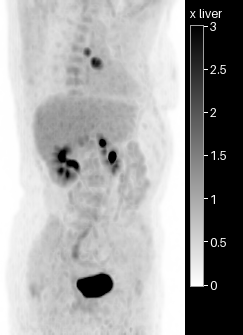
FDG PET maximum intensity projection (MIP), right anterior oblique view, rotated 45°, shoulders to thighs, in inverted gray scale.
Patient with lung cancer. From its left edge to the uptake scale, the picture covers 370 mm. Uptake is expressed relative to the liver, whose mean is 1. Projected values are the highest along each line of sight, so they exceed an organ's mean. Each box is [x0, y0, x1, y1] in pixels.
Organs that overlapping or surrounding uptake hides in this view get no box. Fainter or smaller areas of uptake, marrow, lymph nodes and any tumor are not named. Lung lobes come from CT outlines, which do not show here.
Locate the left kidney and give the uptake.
At [90, 127, 124, 180]; peak above 3 times the liver's mean, the top of the scale.
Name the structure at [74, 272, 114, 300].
Urinary bladder, peak above 3 times the liver's mean, the top of the scale.
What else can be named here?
Liver: [32, 92, 141, 173]; projected value about 1.1 x the liver's mean
Right kidney: [42, 139, 81, 193]; peak above 3 times the liver's mean, the top of the scale
Focal uptake in the chest, left of the midline, at [89, 57, 102, 70]: peak uptake 2.9 times the liver's mean. A focus of increased uptake lies in the chest, left of the midline, at [83, 47, 91, 57]; peak uptake 2.4 times the liver's mean.